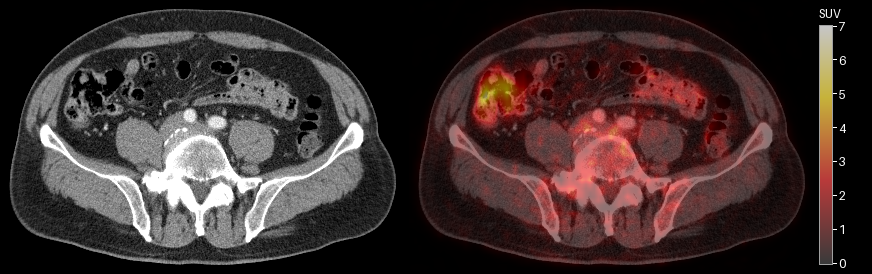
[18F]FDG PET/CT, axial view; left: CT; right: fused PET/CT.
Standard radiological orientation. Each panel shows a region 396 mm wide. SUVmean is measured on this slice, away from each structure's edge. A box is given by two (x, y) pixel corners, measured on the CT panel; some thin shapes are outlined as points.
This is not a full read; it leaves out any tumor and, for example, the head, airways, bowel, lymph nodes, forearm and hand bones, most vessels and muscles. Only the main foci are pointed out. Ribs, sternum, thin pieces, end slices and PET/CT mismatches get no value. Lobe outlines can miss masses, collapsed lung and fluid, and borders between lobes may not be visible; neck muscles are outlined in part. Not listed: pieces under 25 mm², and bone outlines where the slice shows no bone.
Pelvis.
Left iliac artery at (209, 116)-(226, 128). The right common iliac artery is at (183, 109)-(196, 122). Left iliac vein at (186, 123)-(217, 137). Right common iliac vein at (161, 116)-(180, 135). The left deep back muscles are at (207, 209)-(240, 245), SUVmean 0.9. Right deep back muscles (154, 201)-(193, 245): SUVmean 0.8. The left gluteus maximus is at (281, 227)-(293, 234). Left gluteus medius, (269, 152)-(360, 223), SUVmean 0.7. Right gluteus medius, (43, 150)-(129, 220), SUVmean 0.6. The left psoas is at (229, 121)-(271, 163), SUVmean 0.8. The left iliacus is at outline (329, 147) (331, 149) (325, 159) (313, 168) (299, 172) (284, 172) (273, 177) (266, 175) (270, 170) (310, 160). Right iliopsoas, (117, 120)-(160, 163) and outline (73, 152) (79, 153) (89, 160) (117, 164) (125, 167) (128, 171) (103, 171) (87, 165), SUVmean 0.8. Left ilium, outline (354, 121) (362, 129) (360, 145) (343, 152) (330, 165) (305, 179) (286, 183) (269, 203) (263, 216) (263, 228) (246, 242) (244, 218) (254, 206) (261, 184) (284, 176) (303, 175) (319, 167), SUVmean 1.4. Right ilium, outline (43, 124) (48, 124) (63, 146) (87, 166) (112, 175) (128, 176) (136, 183) (149, 218) (151, 240) (146, 240) (138, 231) (129, 201) (111, 180) (81, 168) (62, 152) (41, 142) (40, 127), SUVmean 1.4. The sacrum is at (238, 178)-(259, 192) and (143, 175)-(156, 188). Vertebra, (152, 135)-(237, 234), SUVmean 2.0.
There is increased uptake outside the named organs at (71, 83)-(101, 103) (peak SUV 6.1 in this picture).